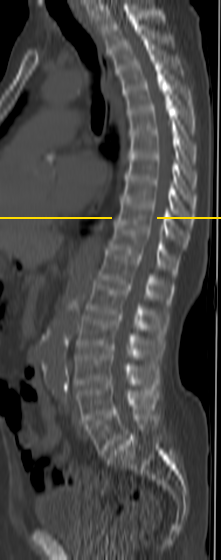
Sagittal CT along the spine; the yellow line, broken over the vertebra, marks the level of the next picture.
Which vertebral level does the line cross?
The line runs through the body of T10.
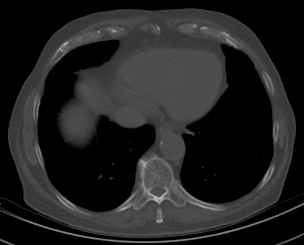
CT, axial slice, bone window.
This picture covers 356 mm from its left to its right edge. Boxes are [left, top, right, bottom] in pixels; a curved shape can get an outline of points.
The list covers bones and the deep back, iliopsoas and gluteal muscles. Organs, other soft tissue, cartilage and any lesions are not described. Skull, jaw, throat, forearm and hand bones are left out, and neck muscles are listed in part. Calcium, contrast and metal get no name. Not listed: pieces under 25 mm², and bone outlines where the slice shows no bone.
| Structure | Location |
|---|---|
| part of T9 | [157, 209, 161, 222] |
| T10 vertebra | [133, 157, 185, 209] |
| left 6th rib | [234, 42, 239, 47] |
| left 7th rib | [263, 73, 273, 94] |
| left 8th rib | [273, 122, 278, 143] |
| left 9th rib | [259, 166, 273, 190] |
| left 10th rib | outline 177,182 195,199 210,205 220,206 222,209 209,209 186,201 176,189 |
| right 6th rib | [50, 42, 67, 64] |
| right 7th rib | [33, 96, 39, 120] |
| right 8th rib | [35, 145, 43, 169] |
| right 9th rib | [56, 193, 90, 216] |
| right 10th rib | [118, 188, 140, 210] |
| left deep back muscles | [163, 205, 205, 221] |
| right deep back muscles | [112, 205, 154, 224] |